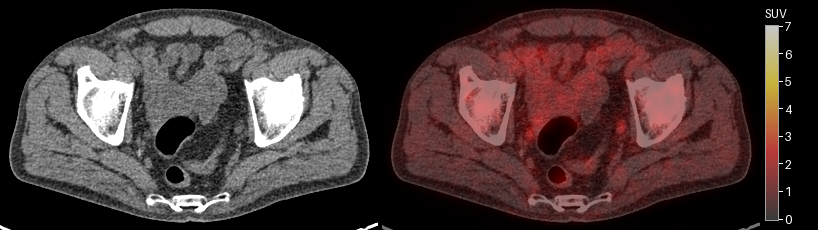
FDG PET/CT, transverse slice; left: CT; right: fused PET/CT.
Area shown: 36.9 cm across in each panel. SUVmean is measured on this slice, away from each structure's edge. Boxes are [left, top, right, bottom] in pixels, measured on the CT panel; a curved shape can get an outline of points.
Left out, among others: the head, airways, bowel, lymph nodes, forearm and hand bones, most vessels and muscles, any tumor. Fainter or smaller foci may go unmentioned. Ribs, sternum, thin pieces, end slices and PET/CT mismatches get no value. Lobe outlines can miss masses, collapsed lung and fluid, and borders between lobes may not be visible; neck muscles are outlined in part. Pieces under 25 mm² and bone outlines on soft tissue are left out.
Pelvic level.
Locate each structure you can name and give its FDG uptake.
Left external iliac or femoral artery at [254, 52, 267, 62]. Right external iliac or femoral artery at [116, 52, 127, 62]. Left external iliac or femoral vein: [242, 58, 257, 76]. Right external iliac or femoral vein at [127, 58, 140, 74]. The left gluteus maximus is at outline 350,143 354,147 354,156 346,170 285,183 258,199 239,202 239,195 245,187 270,167 284,161 330,154, mean SUV 0.9. Right gluteus maximus outline 28,140 51,154 89,161 126,178 140,192 143,203 130,205 104,191 34,173 25,160: mean SUV 0.7. Left gluteus medius, [290, 89, 350, 154], mean SUV 0.9. Right gluteus medius, [27, 86, 67, 151], mean SUV 0.8. The left gluteus minimus is at outline 319,80 326,81 329,86 323,119 300,139 285,143 307,114, mean SUV 0.9. Right gluteus minimus, [50, 77, 93, 139], mean SUV 0.9. The left iliopsoas muscle is at [258, 50, 315, 77], mean SUV 0.8. Right iliopsoas muscle [70, 47, 126, 79]: mean SUV 0.9. The left iliac bone and acetabulum are at [245, 74, 303, 146], mean SUV 1.3. Right iliac bone and acetabulum, [77, 66, 132, 145], mean SUV 1.4. Sacrum [147, 192, 229, 211]: mean SUV 0.8.